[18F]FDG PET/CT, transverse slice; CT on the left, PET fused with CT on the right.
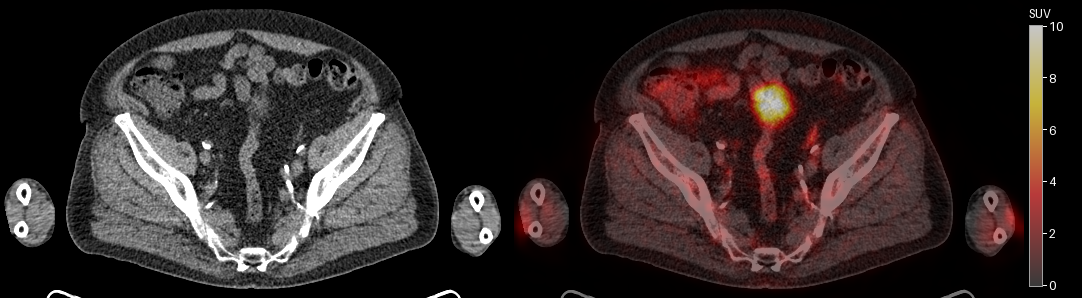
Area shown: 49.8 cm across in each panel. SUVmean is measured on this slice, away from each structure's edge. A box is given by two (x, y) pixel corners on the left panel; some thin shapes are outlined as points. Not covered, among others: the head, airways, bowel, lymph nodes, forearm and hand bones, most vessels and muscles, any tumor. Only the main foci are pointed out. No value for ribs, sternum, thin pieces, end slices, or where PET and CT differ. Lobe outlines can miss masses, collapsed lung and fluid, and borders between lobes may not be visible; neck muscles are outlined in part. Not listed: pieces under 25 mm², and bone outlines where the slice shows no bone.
Pelvis.
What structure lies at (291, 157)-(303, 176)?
Left iliac vein.
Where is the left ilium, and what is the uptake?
Outline (378, 113) (384, 114) (384, 119) (374, 131) (359, 167) (337, 186) (331, 198) (317, 211) (317, 216) (308, 217) (310, 225) (307, 235) (303, 236) (301, 228) (308, 218) (308, 191) (315, 174) (339, 156) (369, 124) (372, 114); SUVmean 1.3.
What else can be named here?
Right iliac vein: (200, 151)-(210, 164)
Left gluteus medius: (328, 136)-(407, 224); SUVmean 0.7
Right gluteus medius: (94, 139)-(174, 222); SUVmean 0.8
Right ilium: outline (124, 113) (128, 113) (134, 127) (154, 152) (190, 180) (199, 206) (202, 232) (195, 230) (191, 219) (175, 204) (166, 188) (135, 158) (131, 143) (115, 122) (117, 116); SUVmean 1.5
Left gluteus maximus: outline (403, 211) (408, 211) (414, 220) (413, 227) (405, 235) (340, 253) (307, 270) (294, 272) (289, 269) (294, 257) (323, 237) (345, 229) (377, 225); SUVmean 0.7
Right gluteus minimus: outline (114, 131) (122, 134) (126, 147) (140, 167) (165, 189) (165, 199) (149, 192) (123, 167) (112, 145); SUVmean 0.9
Right iliopsoas: (138, 122)-(194, 172); SUVmean 0.8
Left iliac artery: (297, 145)-(305, 155)
Sacrum: outline (208, 226) (223, 249) (231, 254) (239, 254) (244, 248) (262, 248) (274, 256) (292, 241) (292, 237) (296, 245) (285, 261) (272, 259) (265, 265) (265, 270) (258, 269) (257, 262) (248, 262) (245, 269) (238, 270) (234, 259) (221, 261) (217, 258) (214, 248) (209, 245); SUVmean 1.0
Right gluteus maximus: outline (97, 205) (124, 219) (199, 243) (213, 257) (214, 269) (204, 272) (133, 245) (101, 238) (92, 224); SUVmean 0.6
Right iliac artery: (203, 140)-(210, 148)
Left gluteus minimus: outline (383, 125) (393, 129) (394, 138) (385, 148) (379, 164) (353, 190) (341, 195) (341, 183) (363, 164) (371, 150) (375, 131); SUVmean 1.0
Urinary bladder: (254, 100)-(260, 107)
Left iliopsoas: (308, 112)-(370, 167); SUVmean 0.8
On PET there is increased uptake at (238, 82)-(278, 126), in or next to the urinary bladder (peak above SUV 10, the top of the scale).